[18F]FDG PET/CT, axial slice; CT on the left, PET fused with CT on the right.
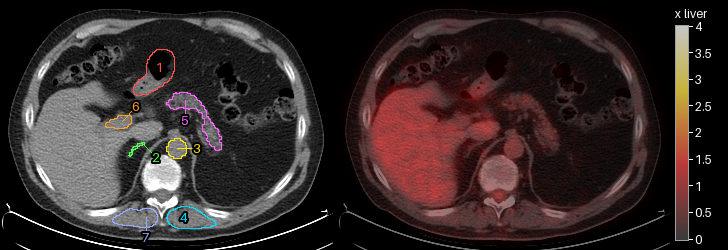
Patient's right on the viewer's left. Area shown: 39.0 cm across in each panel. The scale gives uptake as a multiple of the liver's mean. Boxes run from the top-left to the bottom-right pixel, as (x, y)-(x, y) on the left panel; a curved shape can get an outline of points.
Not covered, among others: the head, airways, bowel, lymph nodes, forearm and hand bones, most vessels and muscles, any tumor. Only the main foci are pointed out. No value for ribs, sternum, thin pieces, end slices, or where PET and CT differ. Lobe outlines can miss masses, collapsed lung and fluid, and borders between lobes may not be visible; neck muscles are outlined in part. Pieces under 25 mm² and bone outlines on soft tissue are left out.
Abdomen.
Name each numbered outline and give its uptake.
1: stomach with its contents, about 0.4 x liver
2: right adrenal
3: aorta, about 0.7 x liver
4: left paraspinal muscles, about 0.3 x liver
5: pancreas, about 0.6 x liver
6: portal or splenic vein, about 0.7 x liver
7: right paraspinal muscles, about 0.4 x liver
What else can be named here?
Liver: (33, 81)-(162, 206) and (147, 108)-(153, 114); mean uptake on this slice 1.1 times the whole liver's mean
IVC: (133, 125)-(154, 141); about 0.8 x liver
Vertebra: (143, 158)-(179, 190) and outline (149, 198) (155, 199) (160, 204) (170, 200) (176, 201) (176, 203) (168, 207) (161, 216) (158, 209) (147, 202)
Right ribs: (38, 63)-(48, 78) and (26, 106)-(32, 126) and (37, 166)-(52, 189) and (89, 209)-(116, 215)
Left ribs: (285, 67)-(293, 81) and (298, 117)-(304, 138) and (269, 174)-(290, 197) and (205, 209)-(228, 217)